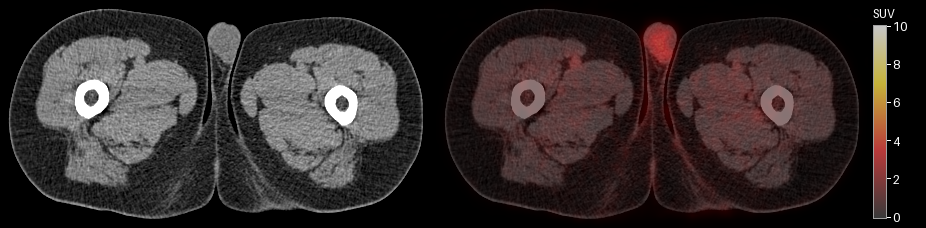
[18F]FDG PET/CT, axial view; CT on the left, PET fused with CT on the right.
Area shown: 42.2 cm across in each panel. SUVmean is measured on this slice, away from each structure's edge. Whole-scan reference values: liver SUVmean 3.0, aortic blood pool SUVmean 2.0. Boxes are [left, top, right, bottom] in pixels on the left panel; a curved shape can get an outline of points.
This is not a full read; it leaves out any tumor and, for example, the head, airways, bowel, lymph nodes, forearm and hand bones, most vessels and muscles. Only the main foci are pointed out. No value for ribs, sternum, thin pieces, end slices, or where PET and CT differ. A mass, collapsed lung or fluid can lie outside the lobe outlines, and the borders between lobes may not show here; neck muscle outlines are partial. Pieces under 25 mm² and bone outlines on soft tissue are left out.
Level of the upper thighs, below the pelvic bones.
[{"structure": "left gluteus maximus", "location": "[319, 148, 352, 182]", "uptake": "SUVmean about 0.5"}, {"structure": "right gluteus maximus", "location": "[73, 138, 123, 182]", "uptake": "SUVmean about 0.6"}, {"structure": "left femur", "location": "[324, 85, 357, 125]", "uptake": "SUVmean about 0.9"}, {"structure": "right femur", "location": "[75, 79, 108, 118]", "uptake": "SUVmean about 0.8"}]